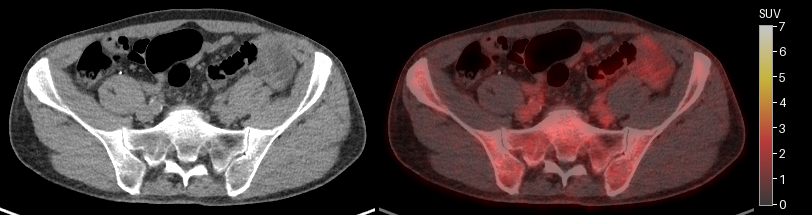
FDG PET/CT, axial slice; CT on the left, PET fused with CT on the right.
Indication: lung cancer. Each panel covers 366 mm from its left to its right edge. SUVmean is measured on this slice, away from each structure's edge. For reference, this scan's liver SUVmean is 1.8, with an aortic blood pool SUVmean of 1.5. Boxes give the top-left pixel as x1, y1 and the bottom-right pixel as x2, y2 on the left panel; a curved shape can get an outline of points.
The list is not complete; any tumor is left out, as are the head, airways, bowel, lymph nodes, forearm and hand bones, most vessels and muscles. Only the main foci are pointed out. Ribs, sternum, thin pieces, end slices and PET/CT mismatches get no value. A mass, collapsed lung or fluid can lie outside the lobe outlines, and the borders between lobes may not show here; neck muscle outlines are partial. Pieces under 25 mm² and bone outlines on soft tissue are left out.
Pelvic level.
[{"structure": "left iliac artery", "location": "x1=217 y1=92 x2=226 y2=101"}, {"structure": "right iliac artery", "location": "x1=149 y1=97 x2=156 y2=104"}, {"structure": "left iliac vein", "location": "x1=216 y1=105 x2=235 y2=123", "uptake": "mean SUV 1.9, similar to the liver"}, {"structure": "right iliac vein", "location": "x1=137 y1=105 x2=156 y2=119"}, {"structure": "left paraspinal muscles", "location": "x1=190 y1=177 x2=220 y2=196", "uptake": "mean SUV 0.6"}, {"structure": "right paraspinal muscles", "location": "x1=145 y1=173 x2=178 y2=194", "uptake": "mean SUV 0.5"}, {"structure": "left gluteus maximus", "location": "outline 327,150 333,151 333,160 316,176 265,193 254,191 258,182", "uptake": "mean SUV 0.6"}, {"structure": "right gluteus maximus", "location": "outline 50,154 101,175 112,184 112,188 97,187 61,172 49,161", "uptake": "mean SUV 0.5"}, {"structure": "left gluteus medius", "location": "outline 334,82 340,84 346,100 343,131 331,140 298,153 274,171 262,173 262,163 274,145 321,105", "uptake": "mean SUV 0.6"}, {"structure": "right gluteus medius", "location": "x1=26 y1=99 x2=112 y2=173", "uptake": "mean SUV 0.5"}, {"structure": "left iliopsoas muscle", "location": "x1=227 y1=64 x2=312 y2=127", "uptake": "mean SUV 0.5"}, {"structure": "right iliopsoas muscle", "location": "x1=54 y1=75 x2=144 y2=129", "uptake": "mean SUV 0.5"}, {"structure": "left iliac bone", "location": "outline 317,52 330,60 320,95 271,142 248,186 235,195 228,194 225,172 245,153 249,130 271,129 296,110 312,83", "uptake": "mean SUV 1.6"}, {"structure": "right iliac bone", "location": "outline 45,57 52,83 69,108 96,129 121,131 123,146 144,168 137,193 132,194 118,184 108,152 96,136 70,115 42,102 32,91 28,73", "uptake": "mean SUV 1.8"}, {"structure": "sacrum", "location": "x1=123 y1=109 x2=247 y2=185", "uptake": "mean SUV 1.8"}]